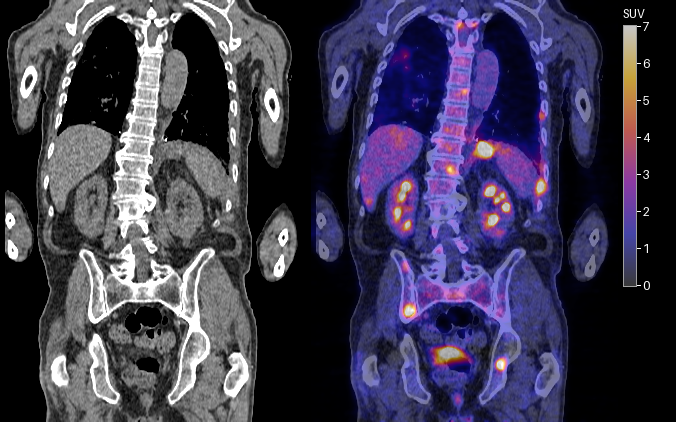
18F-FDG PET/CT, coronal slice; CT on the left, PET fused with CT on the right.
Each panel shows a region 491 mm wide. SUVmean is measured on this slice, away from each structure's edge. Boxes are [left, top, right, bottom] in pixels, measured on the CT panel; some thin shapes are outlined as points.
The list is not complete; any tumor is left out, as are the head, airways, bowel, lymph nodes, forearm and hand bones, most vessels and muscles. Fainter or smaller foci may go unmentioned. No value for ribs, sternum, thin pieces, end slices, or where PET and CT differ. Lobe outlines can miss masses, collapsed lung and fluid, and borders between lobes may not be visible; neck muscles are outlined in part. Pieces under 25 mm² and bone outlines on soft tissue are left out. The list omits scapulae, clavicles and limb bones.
The plane lies in the back part of the trunk.
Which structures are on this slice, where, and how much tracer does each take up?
[{"structure": "left kidney", "location": "[165, 178, 203, 237]", "uptake": "SUVmean 4.2"}, {"structure": "right kidney", "location": "[74, 174, 107, 237]", "uptake": "SUVmean 3.6"}, {"structure": "liver", "location": "[49, 124, 111, 211]", "uptake": "SUVmean 2.4"}, {"structure": "left lower lobe", "location": "[170, 39, 228, 147]", "uptake": "SUVmean 0.6"}, {"structure": "right lower lobe", "location": "[58, 54, 136, 134]", "uptake": "SUVmean 1.0"}, {"structure": "left upper lobe", "location": "[173, 15, 218, 52]", "uptake": "SUVmean 0.4"}, {"structure": "right upper lobe", "location": "[82, 17, 136, 57]", "uptake": "SUVmean 0.7"}, {"structure": "spleen", "location": "[185, 144, 224, 196]", "uptake": "SUVmean 2.3"}, {"structure": "aorta", "location": "[161, 51, 187, 108]", "uptake": "SUVmean 1.8"}, {"structure": "left deep back muscles", "location": "[153, 0, 171, 16]", "uptake": "SUVmean 0.9"}, {"structure": "right deep back muscles", "location": "[129, 0, 147, 16]", "uptake": "SUVmean 1.0"}, {"structure": "right gluteus maximus", "location": "[49, 317, 61, 353] and [67, 407, 72, 421]"}, {"structure": "left gluteus medius", "location": "[200, 261, 248, 348]", "uptake": "SUVmean 0.8"}, {"structure": "right gluteus medius", "location": "[65, 259, 86, 327]", "uptake": "SUVmean 0.9"}, {"structure": "left gluteus minimus", "location": "[206, 328, 213, 337]"}, {"structure": "left psoas", "location": "[155, 201, 169, 245]", "uptake": "SUVmean 0.7"}, {"structure": "right psoas", "location": "[102, 203, 116, 247]", "uptake": "SUVmean 0.9"}, {"structure": "left hip bone", "location": "outline 204,248 211,248 214,251 207,262 203,264 196,285 198,323 203,333 207,336 207,353 194,368 194,380 191,387 175,402 170,404 168,394 175,387 178,380 180,354 190,327 188,321 179,316 182,308 183,274 201,249", "uptake": "SUVmean 1.3 outside the focus"}, {"structure": "right hip bone", "location": "[89, 334, 118, 402] and [79, 249, 106, 323]", "uptake": "SUVmean 1.3 outside the focus"}, {"structure": "sacrum", "location": "[102, 272, 182, 314]", "uptake": "SUVmean 2.3"}, {"structure": "vertebrae (parts of 15 levels)", "location": "[146, 8, 155, 18] and [132, 17, 149, 29] and [154, 19, 168, 27] and [141, 30, 161, 52] and [139, 53, 160, 70] and [136, 69, 158, 85] and [132, 86, 158, 102] and [128, 103, 156, 121] and [122, 118, 154, 140] and [115, 137, 152, 157] and [115, 158, 151, 177] and [112, 178, 153, 200] and [114, 199, 155, 218] and [136, 219, 147, 232] and [121, 221, 131, 235] and [143, 238, 147, 239] and [145, 240, 156, 252] and [109, 244, 132, 258] and [110, 259, 133, 275] and [150, 261, 171, 273]", "uptake": "SUVmean 2.4 outside the foci"}, {"structure": "right ribs", "location": "outline 110,6 111,6 111,7 112,8 114,8 113,9 113,10 112,10 111,11 111,12 107,12 106,13 106,14 104,14 103,15 103,16 101,16 100,17 100,18 99,18 98,19 98,20 96,20 95,21 95,22 94,22 93,23 91,23 90,24 90,25 89,25 88,26 88,27 87,27 86,28 86,29 85,29 84,30 83,33 82,33 82,32 83,32 84,31 84,26 85,26 86,25 86,24 88,22 88,21 89,21 90,20 90,19 92,19 93,18 93,17 94,17 95,16 95,15 97,15 98,14 98,13 99,13 100,12 100,11 102,11 103,10 103,9 104,9 105,8 109,8 110,7 and [117, 15, 131, 23] and [135, 30, 141, 40] and [72, 43, 81, 55] and [138, 47, 140, 52] and [67, 62, 74, 72] and [63, 77, 69, 87] and [59, 94, 66, 106] and [56, 114, 61, 127] and [48, 143, 52, 157] and [44, 176, 48, 187] and [49, 206, 52, 215]"}, {"structure": "left ribs", "location": "outline 183,4 194,4 197,6 207,15 214,24 214,27 211,23 199,16 194,10 184,7 and [170, 13, 178, 22] and [161, 30, 166, 40] and [219, 41, 227, 53] and [225, 62, 231, 72] and [228, 81, 235, 91] and [230, 101, 236, 115] and [231, 128, 234, 143] and [233, 165, 236, 181] and [226, 201, 230, 209] and [213, 219, 218, 226]"}]
Increased uptake in or close to the left kidney lies at [172, 186, 194, 203], [174, 214, 187, 228] and [190, 203, 198, 211]; highest among them: peak above SUV 7, the top of the scale. Increased uptake in or close to the right kidney lies at [82, 206, 91, 222], [85, 180, 100, 202] and [91, 219, 99, 230]; brightest of these: peak above SUV 7, the top of the scale.
A focus of increased uptake lies in the left hip bone, at [184, 358, 194, 370]; peak above SUV 7, the top of the scale. A focus of increased uptake lies in the right hip bone, at [92, 304, 103, 316]; peak above SUV 7, the top of the scale. Focal uptake in the spine, at [135, 165, 143, 173]: peak SUV 6.0 in this picture. A focus of increased uptake lies in the chest, near the midline, next to the spine, at [146, 23, 152, 29]; peak SUV 5.0 in this picture. A focus of increased uptake lies in the chest, left of the midline, next to a left rib, at [228, 113, 232, 119]; peak SUV 4.5 in this picture. There is a focus of increased uptake at the edge of the spine (peak SUV 4.1 in this picture), at [162, 24, 163, 27]. At the edge of a vertebra, degenerative change or muscle can take up FDG; infection, inflammation or a tumor can look the same.
There is increased uptake at [123, 345, 153, 363], [162, 141, 186, 158] and [224, 178, 234, 194] (highest among them: peak above SUV 7, the top of the scale).